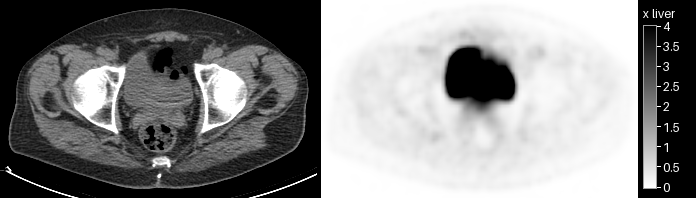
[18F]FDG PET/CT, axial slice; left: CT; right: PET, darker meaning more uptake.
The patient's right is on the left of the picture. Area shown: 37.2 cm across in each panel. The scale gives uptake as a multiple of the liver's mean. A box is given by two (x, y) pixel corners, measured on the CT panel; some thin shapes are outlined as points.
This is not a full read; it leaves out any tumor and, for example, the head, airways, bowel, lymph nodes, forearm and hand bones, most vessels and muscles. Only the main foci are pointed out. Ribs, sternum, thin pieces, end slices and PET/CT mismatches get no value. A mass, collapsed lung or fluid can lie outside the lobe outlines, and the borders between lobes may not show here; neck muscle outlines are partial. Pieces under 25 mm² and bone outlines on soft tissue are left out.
The slice passes through the pelvis.
| Structure | Location | Uptake |
|---|---|---|
| urinary bladder | (124, 53)-(192, 105) | peak over 4 x liver, where the scale ends |
| left external iliac or femoral artery | (213, 48)-(222, 56) | - |
| right external iliac or femoral artery | (97, 48)-(104, 55) | - |
| left external iliac or femoral vein | (202, 52)-(214, 62) | - |
| right external iliac or femoral vein | (104, 50)-(115, 61) | - |
| left gluteus maximus | outline (264, 117) (271, 120) (264, 130) (263, 142) (256, 148) (206, 169) (189, 171) (179, 167) (202, 149) (242, 125) | mean uptake 0.3 times the liver's |
| right gluteus maximus | (38, 118)-(137, 169) | mean uptake 0.3 times the liver's |
| left gluteus medius | (261, 74)-(292, 114) | - |
| right gluteus medius | (28, 70)-(53, 115) | mean uptake 0.4 times the liver's |
| left gluteus minimus | outline (265, 65) (272, 68) (269, 85) (255, 106) (248, 108) (263, 77) | - |
| right gluteus minimus | (50, 72)-(74, 112) | - |
| left iliopsoas | (216, 48)-(256, 68) | mean uptake 0.3 times the liver's |
| right iliopsoas | (67, 48)-(102, 67) | mean uptake 0.4 times the liver's |
| left ilium and acetabulum | (195, 64)-(245, 132) | mean uptake 0.2 times the liver's |
| right ilium and acetabulum | (75, 66)-(124, 132) | mean uptake 0.4 times the liver's |
| coccyx or lowest sacrum | (152, 157)-(169, 166) | - |
| left femur | (213, 75)-(246, 108) | mean uptake 0.1 times the liver's |
| right femur | (71, 74)-(106, 109) | mean uptake 0.2 times the liver's |